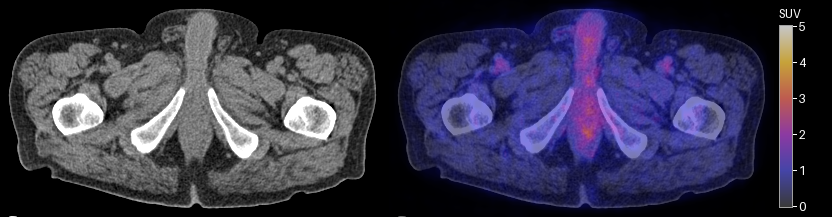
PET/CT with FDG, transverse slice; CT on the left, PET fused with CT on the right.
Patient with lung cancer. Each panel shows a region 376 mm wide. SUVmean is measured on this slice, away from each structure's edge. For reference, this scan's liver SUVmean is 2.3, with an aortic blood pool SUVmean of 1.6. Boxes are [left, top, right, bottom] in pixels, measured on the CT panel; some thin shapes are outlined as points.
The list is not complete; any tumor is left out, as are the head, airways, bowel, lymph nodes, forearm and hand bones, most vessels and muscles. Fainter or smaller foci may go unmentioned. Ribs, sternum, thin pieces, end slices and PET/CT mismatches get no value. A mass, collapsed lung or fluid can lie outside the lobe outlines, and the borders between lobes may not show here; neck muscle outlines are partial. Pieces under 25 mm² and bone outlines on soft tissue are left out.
Pelvis.
Anatomy and uptake:
- Left gluteus maximus: [211, 147, 341, 192]; SUVmean 0.6
- Right gluteus maximus: [43, 139, 175, 190]; SUVmean 0.6
- Left iliopsoas: [288, 85, 303, 100]
- Right iliopsoas: [83, 85, 93, 93]
- Left inferior pubic (ischiopubic) ramus and ischium: outline 208,88 212,88 219,106 237,125 255,134 256,146 249,157 239,157 231,149 211,109; SUVmean 1.1
- Right inferior pubic (ischiopubic) ramus and ischium: outline 180,88 184,88 183,100 163,135 149,152 140,152 131,141 131,131 163,111; SUVmean 1.0
- Left femur: [284, 96, 335, 138]; SUVmean 0.8
- Right femur: [52, 93, 102, 134]; SUVmean 0.7